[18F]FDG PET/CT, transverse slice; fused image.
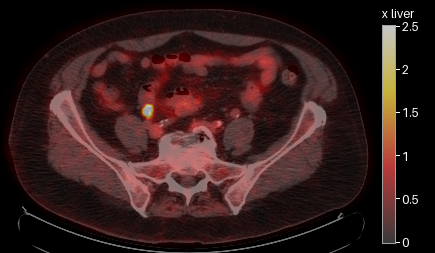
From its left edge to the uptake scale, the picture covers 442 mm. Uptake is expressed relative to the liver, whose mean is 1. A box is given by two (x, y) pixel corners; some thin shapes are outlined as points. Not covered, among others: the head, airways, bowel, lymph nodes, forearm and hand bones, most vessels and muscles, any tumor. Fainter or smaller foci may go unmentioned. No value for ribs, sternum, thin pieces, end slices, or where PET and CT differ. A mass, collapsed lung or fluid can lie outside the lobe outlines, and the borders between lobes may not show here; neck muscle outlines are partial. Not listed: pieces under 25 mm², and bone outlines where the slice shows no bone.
Pelvic level.
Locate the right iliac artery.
At (143, 119)-(150, 127).
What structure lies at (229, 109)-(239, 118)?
Left iliac artery.
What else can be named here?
Right iliac vein: (149, 125)-(161, 138)
Right psoas: (116, 116)-(146, 149); mean uptake 0.3 times the liver's
Left iliac vein: (193, 121)-(215, 132)
Right deep back muscles: (150, 192)-(183, 216); mean uptake 0.3 times the liver's
Left psoas: (223, 119)-(252, 151); mean uptake 0.2 times the liver's
Left iliacus: outline (295, 118) (291, 134) (278, 149) (261, 159) (252, 159) (254, 155) (281, 137)
Left gluteus medius: (249, 131)-(321, 200); mean uptake 0.2 times the liver's
Right ilium: outline (65, 90) (70, 92) (79, 119) (94, 145) (109, 157) (125, 163) (130, 173) (146, 187) (148, 201) (144, 209) (145, 216) (132, 206) (129, 194) (115, 171) (79, 142) (50, 109) (53, 98); mean uptake 0.4 times the liver's
Sacrum: (129, 143)-(245, 201); mean uptake 0.5 times the liver's
Left deep back muscles: (193, 191)-(224, 216); mean uptake 0.3 times the liver's
Right iliacus: outline (87, 127) (102, 141) (121, 153) (122, 157) (113, 156) (101, 149) (89, 134)
Left ilium: outline (307, 102) (312, 102) (324, 112) (323, 124) (268, 166) (247, 192) (237, 213) (233, 213) (225, 198) (226, 193) (244, 176) (249, 165) (266, 160) (288, 142); mean uptake 0.4 times the liver's
Right gluteus medius: (47, 123)-(125, 198); mean uptake 0.3 times the liver's
Further areas of uptake in the abdomen or pelvis: (143, 105)-(152, 115); peak above 2.5 times the liver's mean, the top of the scale.